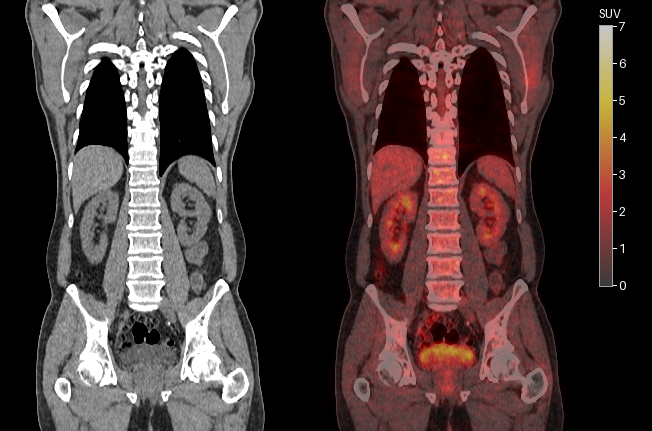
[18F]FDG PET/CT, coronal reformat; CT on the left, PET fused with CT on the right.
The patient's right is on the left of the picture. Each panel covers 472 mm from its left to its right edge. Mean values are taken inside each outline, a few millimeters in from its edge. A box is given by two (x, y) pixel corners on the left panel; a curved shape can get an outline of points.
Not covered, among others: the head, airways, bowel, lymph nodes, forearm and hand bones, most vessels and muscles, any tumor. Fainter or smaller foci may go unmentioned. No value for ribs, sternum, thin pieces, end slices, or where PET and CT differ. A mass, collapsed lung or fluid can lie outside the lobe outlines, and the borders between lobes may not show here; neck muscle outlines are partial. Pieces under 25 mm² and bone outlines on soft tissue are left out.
The plane lies in the back part of the trunk.
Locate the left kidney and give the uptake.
At (170, 182)-(210, 244); SUVmean 2.0.
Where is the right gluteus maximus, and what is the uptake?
At (50, 397)-(76, 430); SUVmean 0.6.
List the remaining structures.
Left lower lobe: (159, 54)-(214, 173); SUVmean 0.4
Left inferior pubic (ischiopubic) ramus: (161, 390)-(170, 400)
Left ilium and acetabulum: outline (219, 279) (225, 281) (228, 289) (212, 307) (206, 324) (206, 336) (214, 349) (211, 355) (201, 355) (194, 361) (188, 362) (188, 366) (198, 377) (197, 381) (187, 376) (181, 379) (180, 373) (186, 346) (186, 326) (212, 299); SUVmean 1.2
Left iliopsoas: outline (161, 197) (178, 245) (182, 263) (184, 264) (186, 301) (191, 302) (194, 298) (200, 298) (207, 290) (212, 290) (208, 303) (202, 307) (195, 318) (187, 323) (180, 321) (179, 315) (166, 293) (166, 274) (163, 265) (165, 251) (162, 244) (164, 225) (160, 220); SUVmean 0.8
Left gluteus medius: (218, 292)-(245, 363); SUVmean 0.9
Right inferior pubic (ischiopubic) ramus: (126, 394)-(136, 402)
Vertebrae (parts of 16 levels): (138, 13)-(141, 21) and (138, 26)-(143, 35) and (135, 39)-(145, 50) and (119, 45)-(162, 63) and (144, 62)-(156, 72) and (123, 64)-(137, 76) and (129, 73)-(136, 87) and (146, 73)-(152, 87) and (132, 96)-(136, 110) and (146, 96)-(153, 110) and (132, 112)-(154, 128) and (130, 129)-(154, 145) and (129, 148)-(156, 164) and (129, 167)-(157, 185) and (129, 187)-(159, 205) and (126, 210)-(160, 229) and (128, 232)-(161, 252) and (127, 257)-(162, 276) and (126, 281)-(164, 301); SUVmean 2.3
Right iliopsoas: outline (126, 189) (126, 267) (125, 276) (123, 277) (123, 291) (109, 318) (94, 318) (80, 301) (79, 294) (80, 292) (86, 292) (98, 302) (107, 301) (107, 294) (103, 286) (105, 262) (112, 244) (119, 208) (124, 200); SUVmean 0.8
Right gluteus medius: (48, 294)-(75, 378); SUVmean 0.7
Right upper lobe: (93, 58)-(115, 72)
Urinary bladder: (121, 352)-(138, 361) and (162, 352)-(174, 363); peak SUV 4.6 in this picture
Left femur: (191, 352)-(247, 404); SUVmean 0.6
Right lower lobe: (76, 69)-(127, 162); SUVmean 0.5
Right kidney: (79, 189)-(118, 263); SUVmean 2.1
Sacrum: (130, 304)-(156, 310); SUVmean 1.5
Spleen: (178, 156)-(214, 198); SUVmean 1.8
Right scapula: outline (47, 4) (54, 7) (64, 31) (68, 34) (75, 34) (84, 28) (84, 31) (73, 38) (68, 45) (62, 71) (62, 83) (68, 94) (67, 100) (63, 98) (61, 80) (62, 62) (67, 45) (64, 37) (43, 10) (43, 6); SUVmean 0.8
Right ilium and acetabulum: outline (69, 285) (75, 287) (80, 303) (90, 316) (103, 322) (105, 326) (105, 346) (115, 375) (115, 383) (110, 381) (100, 385) (100, 379) (104, 371) (97, 364) (83, 363) (83, 360) (79, 357) (86, 346) (87, 326) (82, 313) (66, 291); SUVmean 1.2
Left deep back muscles: (144, 2)-(164, 46); SUVmean 1.1
Left upper lobe: outline (178, 49) (184, 49) (185, 51) (189, 52) (196, 66) (194, 66) (191, 63) (188, 56) (184, 53) (176, 53) (175, 55) (173, 55) (173, 52) (177, 51)
Left ribs: outline (177, 32) (181, 32) (182, 34) (187, 34) (188, 36) (193, 37) (198, 41) (198, 44) (200, 46) (197, 46) (186, 38) (177, 38) (176, 36) (175, 38) (173, 38) (173, 34) (176, 34) and (163, 45)-(174, 55) and (194, 54)-(206, 66) and (158, 58)-(165, 68) and (201, 73)-(210, 85) and (155, 73)-(161, 83) and (205, 90)-(210, 102) and (152, 90)-(157, 102) and (153, 107)-(156, 117) and (209, 112)-(214, 126) and (155, 129)-(157, 136) and (213, 137)-(216, 151) and (217, 169)-(221, 181) and (218, 210)-(221, 222)
Right iliac vein: (124, 309)-(127, 314)
Right gluteus minimus: outline (77, 317) (80, 317) (85, 328) (85, 344) (78, 354) (72, 370) (62, 376) (62, 371) (71, 357) (74, 346); SUVmean 1.1
Left scapula: outline (230, 6) (235, 6) (236, 10) (217, 37) (217, 44) (223, 54) (228, 81) (227, 111) (224, 113) (222, 111) (222, 103) (226, 95) (227, 86) (221, 54) (213, 39) (203, 31) (200, 31) (199, 26) (205, 32) (214, 32); SUVmean 0.8
Left iliac vein: (159, 298)-(175, 323); SUVmean 1.2
Right femur: (77, 360)-(102, 385) and (55, 379)-(70, 402); SUVmean 0.5
Left gluteus maximus: (225, 412)-(243, 430); SUVmean 0.5
Liver: (71, 146)-(123, 213); SUVmean 2.0
Right ribs: (88, 43)-(118, 53) and (84, 60)-(96, 74) and (114, 60)-(124, 68) and (120, 73)-(127, 83) and (79, 81)-(87, 95) and (124, 90)-(129, 100) and (77, 105)-(81, 117) and (127, 107)-(131, 119) and (127, 127)-(130, 136) and (73, 131)-(78, 145) and (68, 163)-(71, 179) and (68, 216)-(72, 226)
Left gluteus minimus: outline (215, 309) (218, 313) (218, 333) (224, 348) (232, 360) (231, 364) (227, 364) (213, 346) (207, 329) (211, 311); SUVmean 1.0
Right deep back muscles: (117, 6)-(137, 48); SUVmean 0.9
Increased uptake in or close to the urinary bladder lies at (123, 352)-(125, 357), (140, 347)-(160, 353) and (166, 352)-(171, 359); brightest of these: peak SUV 4.7 in this picture.